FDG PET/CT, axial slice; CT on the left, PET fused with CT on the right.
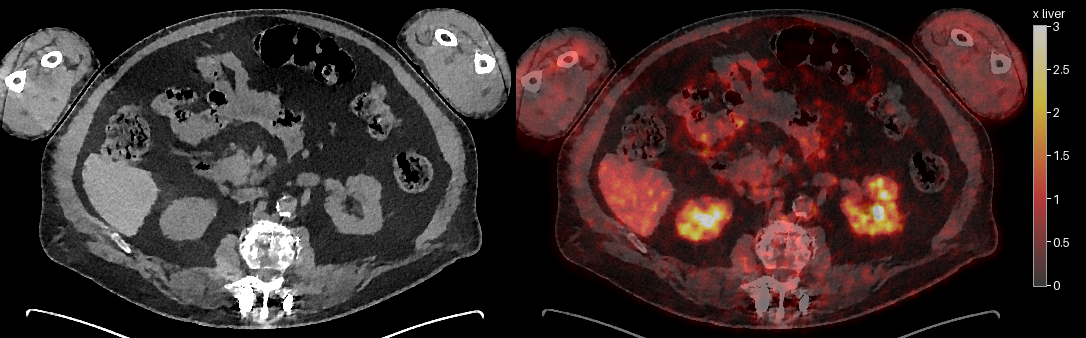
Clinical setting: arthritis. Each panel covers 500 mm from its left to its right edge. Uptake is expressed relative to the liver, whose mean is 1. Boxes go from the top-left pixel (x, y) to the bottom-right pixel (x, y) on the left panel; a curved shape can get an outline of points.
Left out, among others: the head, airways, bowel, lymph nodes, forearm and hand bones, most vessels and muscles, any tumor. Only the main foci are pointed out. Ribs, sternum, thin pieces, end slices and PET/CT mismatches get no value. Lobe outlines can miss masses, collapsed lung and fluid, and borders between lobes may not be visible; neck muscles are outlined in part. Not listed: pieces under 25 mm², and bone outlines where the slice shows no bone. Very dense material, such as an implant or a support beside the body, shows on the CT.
Abdomen.
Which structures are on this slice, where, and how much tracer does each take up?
Left kidney, (327, 175) to (384, 233), mean uptake 1.7 times the liver's. Right kidney (158, 195) to (215, 240): mean uptake 2.1 times the liver's. The liver is at (81, 154) to (154, 234), mean uptake on this slice 1.0 times the whole liver's mean. The pancreas is at (221, 151) to (264, 185), mean uptake 0.6 times the liver's. The aorta is at (278, 195) to (297, 214), mean uptake 0.6 times the liver's. Inferior vena cava: (238, 188) to (260, 196). The left deep back muscles are at (298, 270) to (353, 308), mean uptake 0.3 times the liver's. Right deep back muscles (174, 276) to (234, 311): mean uptake 0.2 times the liver's. The left psoas is at (297, 233) to (313, 272), mean uptake 0.4 times the liver's. Right psoas (217, 235) to (239, 274): mean uptake 0.7 times the liver's. Vertebra, (239, 227) to (298, 269) and outline (250, 278) (264, 283) (281, 280) (280, 286) (269, 292) (266, 301) (268, 307) (266, 317) (261, 317) (264, 292) (260, 288) (255, 288), mean uptake 0.6 times the liver's. The right rib is at (112, 235) to (130, 252).
On PET there is increased uptake at (355, 179) to (366, 187), (355, 204) to (374, 229) and (363, 190) to (374, 199), in or next to the left kidney (highest among them: peak above 3 times the liver's mean, the top of the scale). On PET there is increased uptake at (165, 207) to (207, 238), in or next to the right kidney (peak above 3 times the liver's mean, the top of the scale).